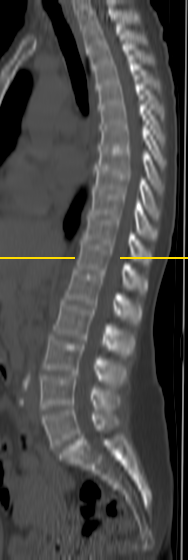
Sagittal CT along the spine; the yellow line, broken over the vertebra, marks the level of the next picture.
The line crosses the T12 vertebral body.
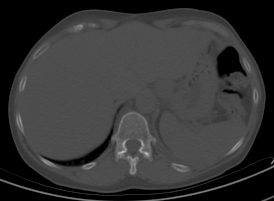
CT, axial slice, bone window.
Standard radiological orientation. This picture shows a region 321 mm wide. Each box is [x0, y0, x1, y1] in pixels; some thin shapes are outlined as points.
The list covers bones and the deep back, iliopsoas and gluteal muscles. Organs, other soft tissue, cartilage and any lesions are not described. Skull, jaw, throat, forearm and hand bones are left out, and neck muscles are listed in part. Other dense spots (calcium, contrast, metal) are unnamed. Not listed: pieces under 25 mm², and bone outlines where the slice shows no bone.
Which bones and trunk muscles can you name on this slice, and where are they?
| Structure | Location |
|---|---|
| part of T11 | [120, 156, 138, 174] |
| T12 vertebra | [115, 112, 151, 160] |
| left 8th rib | [243, 59, 250, 71] |
| left 9th rib | [253, 89, 257, 103] |
| left 10th rib | [227, 138, 243, 154] |
| left 11th rib | [172, 164, 188, 171] |
| right 7th rib | [34, 44, 47, 58] |
| right 8th rib | [19, 76, 25, 91] |
| right 9th rib | [16, 113, 23, 132] |
| right 10th rib | [40, 157, 57, 168] |
| right 11th rib | [82, 162, 95, 169] |
| left deep back muscles | [138, 159, 177, 181] |
| right deep back muscles | [81, 158, 127, 182] |